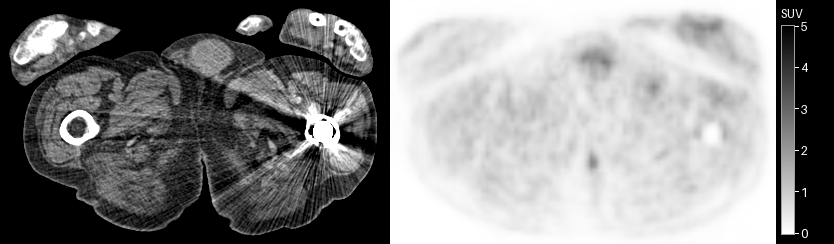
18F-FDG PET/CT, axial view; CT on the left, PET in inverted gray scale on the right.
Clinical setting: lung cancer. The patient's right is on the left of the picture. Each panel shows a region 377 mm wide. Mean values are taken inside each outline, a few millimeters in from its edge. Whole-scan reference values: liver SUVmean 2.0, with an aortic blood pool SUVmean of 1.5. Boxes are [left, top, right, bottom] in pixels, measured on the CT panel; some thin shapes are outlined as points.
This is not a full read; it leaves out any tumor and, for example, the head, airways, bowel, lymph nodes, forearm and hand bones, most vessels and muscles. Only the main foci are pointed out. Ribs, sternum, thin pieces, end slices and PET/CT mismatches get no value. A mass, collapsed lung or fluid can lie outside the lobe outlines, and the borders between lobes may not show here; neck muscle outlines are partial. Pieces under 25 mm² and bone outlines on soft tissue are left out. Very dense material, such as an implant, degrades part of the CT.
Level of the upper thighs, below the pelvic bones.
On this slice:
Left gluteus maximus: [259, 161, 306, 209]; SUVmean 0.7
Right gluteus maximus: [87, 153, 160, 208]; SUVmean 0.7
Left femur: [306, 112, 339, 148]; SUVmean 0.6
Right femur: [59, 110, 99, 145]; SUVmean 0.9